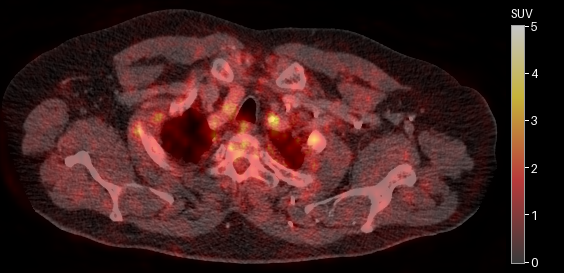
FDG PET/CT, transverse slice; fused image.
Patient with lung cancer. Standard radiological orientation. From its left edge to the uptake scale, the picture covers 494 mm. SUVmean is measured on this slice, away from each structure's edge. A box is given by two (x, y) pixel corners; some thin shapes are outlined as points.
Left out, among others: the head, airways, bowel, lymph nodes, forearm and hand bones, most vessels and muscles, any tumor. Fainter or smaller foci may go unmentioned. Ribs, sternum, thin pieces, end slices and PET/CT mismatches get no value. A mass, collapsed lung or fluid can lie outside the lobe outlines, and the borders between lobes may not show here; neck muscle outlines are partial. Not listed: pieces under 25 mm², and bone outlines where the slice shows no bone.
Lower neck and top of the chest.
| Structure | Location | Uptake |
|---|---|---|
| left upper lobe | (281, 138)-(302, 166) | - |
| right upper lobe | (164, 110)-(213, 160) | SUVmean about 0.7 |
| left deep back muscles | (243, 179)-(274, 212) | SUVmean about 1.0 |
| right deep back muscles | (197, 176)-(231, 209) | SUVmean about 0.6 |
| left clavicle | (276, 63)-(307, 89) | SUVmean about 1.0 |
| right clavicle | (210, 57)-(233, 81) | SUVmean about 1.2 |
| left scapula | outline (402, 163) (412, 167) (415, 181) (410, 186) (398, 185) (393, 189) (389, 204) (376, 215) (370, 231) (361, 228) (371, 204) (364, 195) (346, 195) (328, 204) (321, 203) (313, 211) (306, 211) (309, 205) (322, 202) (324, 198) (371, 185) | SUVmean about 1.0 |
| right scapula | outline (82, 150) (87, 152) (103, 179) (118, 186) (123, 183) (146, 184) (170, 196) (171, 201) (130, 187) (121, 190) (118, 196) (121, 219) (112, 219) (113, 201) (108, 191) (85, 166) (68, 166) (65, 162) (67, 157) | SUVmean about 0.8 |
| vertebrae (parts of two levels) | (231, 133)-(259, 147) and outline (229, 147) (242, 151) (244, 155) (257, 156) (259, 163) (276, 176) (277, 183) (269, 186) (251, 174) (239, 181) (228, 174) (209, 174) (208, 168) (220, 164) | SUVmean about 1.2 |
| right ribs | outline (191, 85) (192, 88) (195, 87) (194, 92) (196, 94) (190, 106) (180, 114) (179, 112) (171, 114) (169, 111) (173, 102) (180, 103) (183, 101) (188, 96) (189, 91) (186, 89) (189, 89) and outline (140, 128) (147, 138) (153, 139) (162, 148) (166, 163) (171, 169) (160, 166) (151, 157) (141, 137) and (215, 146)-(224, 158) | - |
| left ribs | (308, 131)-(323, 152) and outline (262, 151) (282, 167) (300, 175) (310, 176) (311, 180) (297, 186) (288, 183) (264, 163) (261, 158) | - |